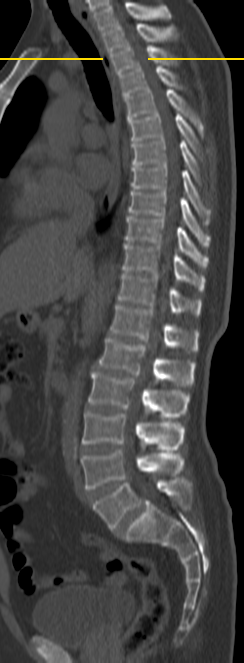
Sagittal CT along the spine; the yellow line, broken over the vertebra, marks the level of the next picture.
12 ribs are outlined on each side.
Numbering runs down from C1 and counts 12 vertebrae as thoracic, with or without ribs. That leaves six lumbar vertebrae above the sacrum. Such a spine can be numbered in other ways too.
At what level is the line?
The line runs through the body of T3.
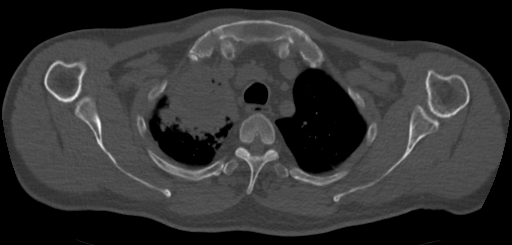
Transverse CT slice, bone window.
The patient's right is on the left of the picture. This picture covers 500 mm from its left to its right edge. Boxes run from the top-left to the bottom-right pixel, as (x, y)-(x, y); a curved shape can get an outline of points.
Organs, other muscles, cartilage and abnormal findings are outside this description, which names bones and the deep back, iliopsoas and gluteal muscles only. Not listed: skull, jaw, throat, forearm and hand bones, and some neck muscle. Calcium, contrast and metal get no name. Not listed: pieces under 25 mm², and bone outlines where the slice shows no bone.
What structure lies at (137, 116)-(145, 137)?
Right 3rd rib.
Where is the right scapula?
Outline (89, 95) (94, 99) (100, 119) (103, 144) (117, 164) (152, 185) (167, 188) (169, 196) (124, 173) (99, 146) (92, 130) (74, 111) (74, 105).
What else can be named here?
Right humerus: (44, 59)-(86, 104)
Right 4th rib: outline (149, 150) (166, 163) (186, 170) (200, 170) (222, 159) (224, 161) (217, 174) (194, 180) (161, 168) (152, 159)
Left 2nd rib: (348, 89)-(364, 108)
Left humerus: (425, 69)-(469, 119)
Right deep back muscles: (220, 164)-(248, 192)
Left scapula: outline (416, 105) (438, 121) (438, 128) (422, 137) (405, 158) (378, 181) (346, 193) (336, 201) (336, 194) (378, 179) (402, 156)
Right 1st rib: (188, 26)-(224, 61)
Right clavicle: (219, 40)-(235, 58)
Left clavicle: (278, 41)-(291, 56)
Left deep back muscles: (260, 166)-(290, 197)
Left 1st rib: (287, 26)-(323, 66)
Part of T4: (223, 160)-(237, 172) and (275, 164)-(287, 177)
Left 3rd rib: (368, 123)-(376, 145)
Right 2nd rib: (147, 83)-(165, 100)
T3 vertebra: (240, 113)-(274, 143) and outline (237, 149) (241, 152) (247, 150) (252, 156) (274, 150) (277, 153) (276, 159) (268, 160) (260, 167) (250, 192) (246, 190) (251, 182) (251, 167) (235, 154)
Sternum: (223, 20)-(288, 42)
Left 4th rib: (289, 168)-(347, 185)